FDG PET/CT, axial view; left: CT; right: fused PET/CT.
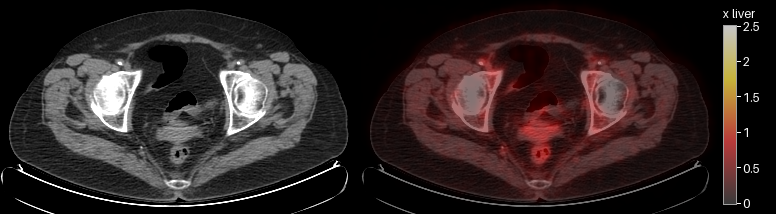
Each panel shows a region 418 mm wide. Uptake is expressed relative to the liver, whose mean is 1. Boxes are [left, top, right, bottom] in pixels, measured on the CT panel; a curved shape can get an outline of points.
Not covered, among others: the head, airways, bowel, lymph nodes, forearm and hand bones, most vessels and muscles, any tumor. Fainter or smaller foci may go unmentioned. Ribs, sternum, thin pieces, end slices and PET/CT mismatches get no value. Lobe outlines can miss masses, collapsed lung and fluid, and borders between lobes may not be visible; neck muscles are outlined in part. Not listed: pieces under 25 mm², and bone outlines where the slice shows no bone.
Pelvis.
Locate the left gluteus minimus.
At [276, 78, 287, 107].
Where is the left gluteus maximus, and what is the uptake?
Outline 298,122 303,125 301,134 291,146 235,167 207,181 198,180 200,171 210,161 251,141 274,135; mean uptake 0.2 times the liver's.
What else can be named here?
Coccyx or lowest sacrum: [167, 180, 188, 187]
Left external iliac or femoral vein: [227, 61, 235, 69]
Right gluteus maximus: outline 54,125 123,149 147,164 157,175 159,184 154,186 106,162 67,148 55,136; mean uptake 0.3 times the liver's
Left external iliac or femoral artery: [237, 59, 244, 64]
Right external iliac or femoral vein: [122, 62, 130, 70]
Left gluteus medius: [280, 89, 310, 126]; mean uptake 0.3 times the liver's
Right gluteus medius: [44, 85, 77, 126]; mean uptake 0.3 times the liver's
Right gluteus minimus: [72, 87, 96, 122]
Left femur: [234, 77, 267, 114]; mean uptake 0.1 times the liver's
Left hip bone around the acetabulum: [221, 71, 263, 135]; mean uptake 0.5 times the liver's
Right external iliac or femoral artery: [117, 59, 122, 64]
Right femur: [92, 79, 124, 112]; mean uptake 0.2 times the liver's
Right ilium and acetabulum: [93, 71, 140, 131]; mean uptake 0.4 times the liver's
Left iliopsoas: [247, 60, 274, 74]; mean uptake 0.3 times the liver's
Right iliopsoas: [82, 58, 115, 73]; mean uptake 0.3 times the liver's